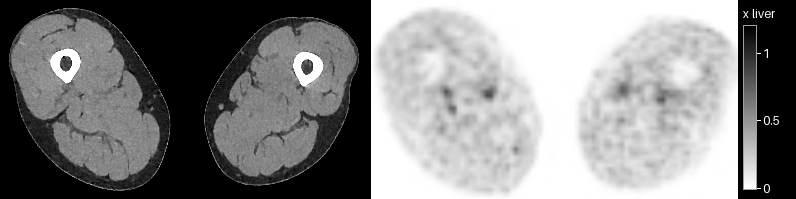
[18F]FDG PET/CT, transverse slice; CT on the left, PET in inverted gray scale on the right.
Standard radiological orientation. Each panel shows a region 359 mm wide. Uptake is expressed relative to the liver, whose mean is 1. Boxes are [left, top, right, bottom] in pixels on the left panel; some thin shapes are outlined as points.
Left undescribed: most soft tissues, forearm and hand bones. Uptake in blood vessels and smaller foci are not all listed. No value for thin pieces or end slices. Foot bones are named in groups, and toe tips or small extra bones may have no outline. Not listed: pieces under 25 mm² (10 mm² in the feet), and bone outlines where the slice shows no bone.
The slice passes through the thighs.
Left femur, [293, 50, 323, 85], mean uptake 0.1 times the liver's. Right femur, [50, 47, 80, 82], mean uptake 0.1 times the liver's.